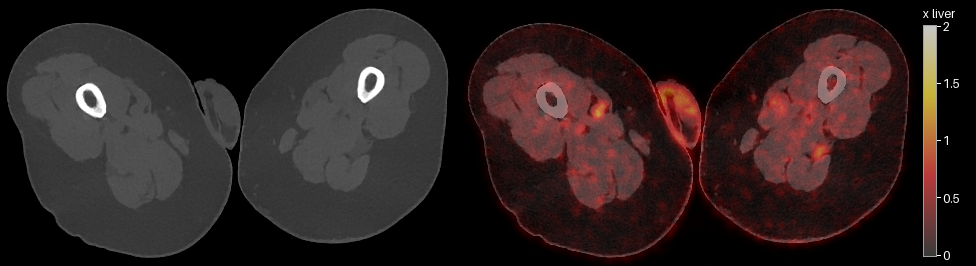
18F-FDG PET/CT, axial view (bone window); CT on the left, PET fused with CT on the right.
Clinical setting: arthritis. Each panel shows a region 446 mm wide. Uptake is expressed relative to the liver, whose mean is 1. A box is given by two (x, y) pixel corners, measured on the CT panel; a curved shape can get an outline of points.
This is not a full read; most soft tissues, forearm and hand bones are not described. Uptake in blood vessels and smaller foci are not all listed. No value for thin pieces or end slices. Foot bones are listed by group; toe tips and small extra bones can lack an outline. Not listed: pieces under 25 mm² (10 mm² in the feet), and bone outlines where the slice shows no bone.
The slice passes through the thighs.
Left femur, (357, 64)-(386, 101), about 0.3 x liver. Right femur, (75, 81)-(106, 117), about 0.2 x liver.